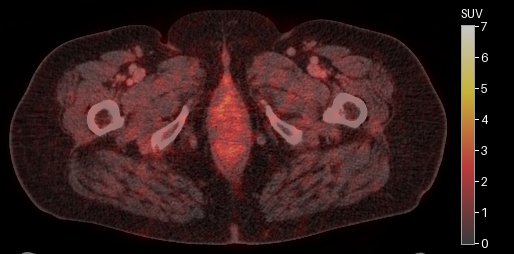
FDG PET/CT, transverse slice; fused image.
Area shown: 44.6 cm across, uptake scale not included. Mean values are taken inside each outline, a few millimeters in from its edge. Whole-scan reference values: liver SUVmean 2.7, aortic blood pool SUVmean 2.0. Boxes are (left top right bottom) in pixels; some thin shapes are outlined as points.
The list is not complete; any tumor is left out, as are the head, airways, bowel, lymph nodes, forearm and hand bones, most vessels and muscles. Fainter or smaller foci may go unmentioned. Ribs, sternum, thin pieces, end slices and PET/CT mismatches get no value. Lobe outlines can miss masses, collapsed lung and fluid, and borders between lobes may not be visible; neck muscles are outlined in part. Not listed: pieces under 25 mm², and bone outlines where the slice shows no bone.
Pelvis.
[{"structure": "left gluteus maximus", "location": "(264 145 384 219)", "uptake": "SUVmean 0.6"}, {"structure": "right gluteus maximus", "location": "(76 152 200 219)", "uptake": "SUVmean 0.7"}, {"structure": "left inferior pubic (ischiopubic) ramus and ischium", "location": "outline 265,105 270,107 278,119 301,131 302,138 299,143 288,143 274,129 266,115", "uptake": "SUVmean 0.9"}, {"structure": "right inferior pubic (ischiopubic) ramus and ischium", "location": "outline 183,107 187,107 187,115 181,129 170,143 160,149 153,144 153,134 175,121", "uptake": "SUVmean 1.1"}, {"structure": "left femur", "location": "(323 93 366 127)", "uptake": "SUVmean 0.9"}, {"structure": "right femur", "location": "(87 100 124 135)", "uptake": "SUVmean 1.0"}]